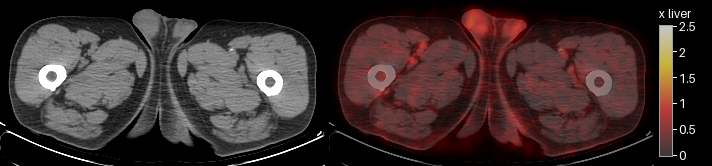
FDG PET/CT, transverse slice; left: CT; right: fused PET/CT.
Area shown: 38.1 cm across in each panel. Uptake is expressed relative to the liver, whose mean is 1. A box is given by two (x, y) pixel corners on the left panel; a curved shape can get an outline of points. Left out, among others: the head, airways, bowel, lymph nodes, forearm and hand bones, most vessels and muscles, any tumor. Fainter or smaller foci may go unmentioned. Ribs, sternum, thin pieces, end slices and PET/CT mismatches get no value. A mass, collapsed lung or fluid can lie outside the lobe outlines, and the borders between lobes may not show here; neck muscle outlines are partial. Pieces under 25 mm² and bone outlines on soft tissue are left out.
Level of the upper thighs, below the pelvic bones.
Left gluteus maximus (228, 114)-(270, 139): mean uptake 0.2 times the liver's. Right gluteus maximus, (45, 107)-(90, 132), mean uptake 0.3 times the liver's. The left femur is at (257, 70)-(282, 96), mean uptake 0.2 times the liver's. The right femur is at (38, 64)-(65, 90), mean uptake 0.3 times the liver's.